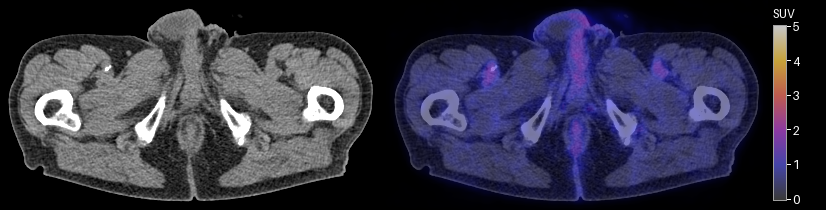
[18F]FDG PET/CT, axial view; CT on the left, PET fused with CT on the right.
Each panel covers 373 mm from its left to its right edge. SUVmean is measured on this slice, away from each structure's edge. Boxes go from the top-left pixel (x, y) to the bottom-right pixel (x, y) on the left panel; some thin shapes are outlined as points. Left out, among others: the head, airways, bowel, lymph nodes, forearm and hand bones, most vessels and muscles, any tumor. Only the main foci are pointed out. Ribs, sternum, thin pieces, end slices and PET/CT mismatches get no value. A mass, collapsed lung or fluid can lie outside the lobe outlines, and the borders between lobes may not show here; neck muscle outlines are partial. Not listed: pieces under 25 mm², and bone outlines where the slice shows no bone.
Pelvis.
The left gluteus maximus is at (223, 131) to (330, 185), SUVmean about 0.5. The right gluteus maximus is at (52, 139) to (161, 185), SUVmean about 0.5. The left inferior pubic (ischiopubic) ramus and ischium are at (220, 99) to (250, 144), SUVmean about 0.6. The right inferior pubic (ischiopubic) ramus and ischium are at (135, 94) to (165, 144), SUVmean about 0.5. Left femur, (303, 85) to (343, 121), SUVmean about 0.5. Right femur, (35, 89) to (79, 130), SUVmean about 0.5.